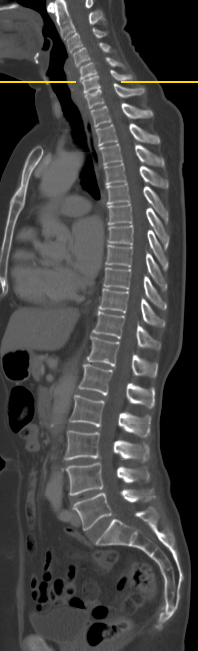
The yellow line on this side view shows where the following axial slice lies.
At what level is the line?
Level: C6.
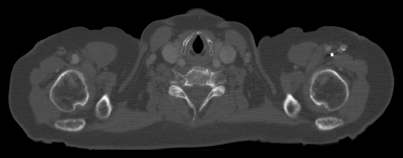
Transverse CT slice, bone window.
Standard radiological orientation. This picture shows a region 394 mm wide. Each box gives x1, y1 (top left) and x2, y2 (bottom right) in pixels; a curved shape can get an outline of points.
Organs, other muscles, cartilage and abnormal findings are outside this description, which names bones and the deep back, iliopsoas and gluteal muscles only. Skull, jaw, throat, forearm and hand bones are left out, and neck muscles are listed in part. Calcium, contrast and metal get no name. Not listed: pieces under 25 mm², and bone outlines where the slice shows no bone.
C6 vertebra: outline 190,69 211,69 218,72 215,83 224,80 219,84 224,88 223,93 210,97 200,111 199,106 212,90 209,85 182,85 184,78 181,76 175,84 169,81 175,79 175,71 186,74 and x1=169 y1=91 x2=195 y2=114. Part of C7: x1=169 y1=85 x2=181 y2=92. Left clavicle: x1=283 y1=93 x2=300 y2=116. The right clavicle is at x1=94 y1=94 x2=111 y2=116. Left humerus: x1=309 y1=68 x2=348 y2=111. Right humerus at x1=50 y1=69 x2=89 y2=112. Left scapula: x1=316 y1=115 x2=341 y2=130. Right scapula at x1=56 y1=118 x2=84 y2=131. Left deep back muscles (part): x1=204 y1=100 x2=229 y2=121. Right deep back muscles (part): x1=159 y1=98 x2=188 y2=119.